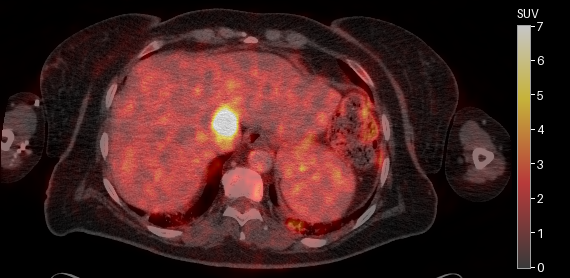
FDG PET/CT, axial view; fused image.
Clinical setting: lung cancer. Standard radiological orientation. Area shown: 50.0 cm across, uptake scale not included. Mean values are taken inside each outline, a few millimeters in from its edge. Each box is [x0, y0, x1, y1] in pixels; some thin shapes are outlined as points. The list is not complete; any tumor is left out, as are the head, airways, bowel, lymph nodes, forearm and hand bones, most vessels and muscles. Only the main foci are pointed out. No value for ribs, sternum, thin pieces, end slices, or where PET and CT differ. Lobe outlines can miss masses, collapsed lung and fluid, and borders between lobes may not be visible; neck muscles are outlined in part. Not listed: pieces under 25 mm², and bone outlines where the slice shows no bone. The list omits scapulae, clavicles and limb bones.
Lower chest and upper abdomen.
Liver, [109, 52, 340, 211], SUVmean about 2.0 away from the focus. Left lower lobe: outline 368,201 370,202 359,216 330,233 319,236 302,233 308,229 308,223 339,220 353,214 and [269, 187, 276, 203] and [365, 87, 371, 97]. Right lower lobe: outline 228,155 220,167 216,194 199,216 170,226 157,225 149,219 152,215 176,214 191,206 203,193 212,164. The left upper lobe is at [340, 61, 367, 88]. Spleen, [280, 144, 354, 220], SUVmean about 2.3. Stomach, [278, 137, 307, 171], SUVmean about 2.3. Aorta [248, 150, 271, 171]: SUVmean about 1.9. Inferior vena cava: [208, 134, 230, 151]. Left deep back muscles, [248, 221, 290, 248], SUVmean about 0.8. Right deep back muscles, [189, 218, 237, 243], SUVmean about 0.7. Vertebrae (parts of two levels) at [223, 167, 262, 200] and [223, 209, 262, 223] and [240, 232, 243, 239]. Right ribs at [138, 41, 159, 57] and [106, 86, 116, 108] and [101, 134, 106, 159] and [104, 180, 120, 205] and [149, 227, 182, 236]. Left ribs: [349, 61, 373, 85] and [381, 117, 388, 140] and [380, 158, 388, 186] and [352, 206, 374, 228] and [301, 238, 323, 246].
Focal uptake in the liver, at [211, 105, 238, 143]: peak over SUV 7, where the scale ends. Focal uptake in the lower chest or upper abdomen, left of the midline, at [364, 98, 370, 108]: peak SUV 3.4 in this picture.